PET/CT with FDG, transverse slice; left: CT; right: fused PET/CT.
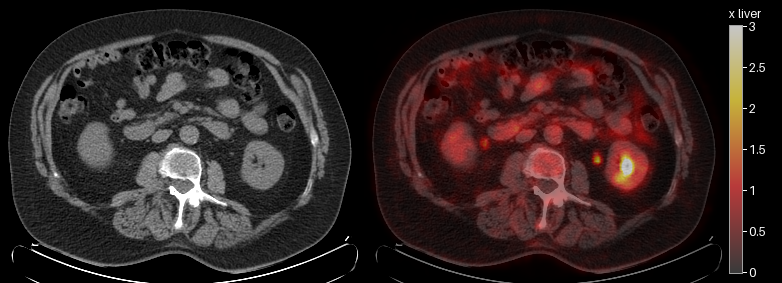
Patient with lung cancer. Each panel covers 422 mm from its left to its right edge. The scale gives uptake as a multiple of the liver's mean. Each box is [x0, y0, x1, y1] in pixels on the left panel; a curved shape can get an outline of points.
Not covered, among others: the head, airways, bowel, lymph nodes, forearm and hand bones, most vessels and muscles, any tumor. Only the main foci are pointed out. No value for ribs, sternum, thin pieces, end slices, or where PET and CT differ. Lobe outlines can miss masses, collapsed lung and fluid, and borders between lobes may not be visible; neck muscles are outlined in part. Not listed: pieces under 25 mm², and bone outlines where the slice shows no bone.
Abdominal level.
| Structure | Location | Uptake |
|---|---|---|
| left kidney | [241, 141, 283, 189] | mean uptake 1.3 times the liver's |
| right kidney | [77, 121, 113, 168] | - |
| pancreas | [155, 112, 177, 123] | - |
| aorta | [179, 125, 199, 143] | mean uptake 0.9 times the liver's |
| inferior vena cava | [152, 129, 170, 142] | - |
| left deep back muscles | [186, 205, 248, 246] | mean uptake 0.3 times the liver's |
| right deep back muscles | [116, 199, 175, 237] | mean uptake 0.3 times the liver's |
| left psoas | [207, 162, 223, 193] | mean uptake 0.3 times the liver's |
| right psoas | [137, 154, 157, 188] | mean uptake 0.4 times the liver's |
| vertebrae (parts of two levels) | outline 175,148 191,151 198,157 200,190 224,203 199,199 196,204 193,197 188,196 182,205 181,224 178,227 175,224 180,202 169,188 185,194 195,185 187,178 173,178 160,171 167,154 and [190, 197, 193, 203] | mean uptake 0.9 times the liver's |
| left rib | [312, 134, 317, 144] | - |
On PET there is increased uptake at [255, 156, 269, 179], in or next to the left kidney (peak over 3 x liver, where the scale ends).